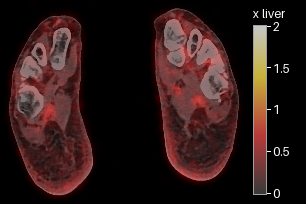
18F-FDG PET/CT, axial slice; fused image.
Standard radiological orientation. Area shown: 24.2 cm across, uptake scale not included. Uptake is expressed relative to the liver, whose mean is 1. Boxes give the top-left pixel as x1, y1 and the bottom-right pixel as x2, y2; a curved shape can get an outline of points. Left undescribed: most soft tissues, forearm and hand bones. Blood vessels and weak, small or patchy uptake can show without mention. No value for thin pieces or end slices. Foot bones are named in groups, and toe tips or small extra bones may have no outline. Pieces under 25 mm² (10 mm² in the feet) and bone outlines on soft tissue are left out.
The slice passes through the ankles or feet.
[{"structure": "left metatarsal bones", "location": "outline 171,17 175,17 186,32 198,28 215,43 227,72 228,87 222,74 197,61 187,51 169,51 165,23", "uptake": "mean uptake 0.2 times the liver's"}, {"structure": "right metatarsal bones", "location": "x1=20 y1=26 x2=70 y2=87", "uptake": "mean uptake 0.1 times the liver's"}, {"structure": "left tarsal bones", "location": "x1=202 y1=69 x2=227 y2=97 and x1=168 y1=52 x2=185 y2=65", "uptake": "mean uptake 0.1 times the liver's"}, {"structure": "right tarsal bones", "location": "x1=17 y1=85 x2=42 y2=111", "uptake": "mean uptake 0.1 times the liver's"}]